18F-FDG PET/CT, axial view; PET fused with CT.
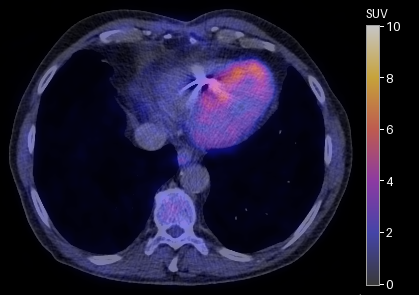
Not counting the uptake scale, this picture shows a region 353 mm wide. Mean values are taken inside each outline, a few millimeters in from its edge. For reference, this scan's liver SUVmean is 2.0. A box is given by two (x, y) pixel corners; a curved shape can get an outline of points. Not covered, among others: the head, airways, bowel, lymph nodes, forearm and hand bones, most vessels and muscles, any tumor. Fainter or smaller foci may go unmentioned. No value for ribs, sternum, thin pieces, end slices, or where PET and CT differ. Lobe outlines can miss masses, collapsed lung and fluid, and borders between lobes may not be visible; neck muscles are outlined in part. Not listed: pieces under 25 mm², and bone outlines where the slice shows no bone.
Thoracic level.
The left lower lobe is at (204, 100)-(323, 252), SUVmean 0.3, well below the liver. The right lower lobe is at (35, 83)-(177, 253), SUVmean 0.3, well below the liver. The right middle lobe is at (42, 51)-(109, 99), SUVmean 0.2, well below the liver. The left upper lobe is at (281, 68)-(315, 104). Myocardium, (192, 62)-(277, 142), SUVmean 3.4, above the liver. The left ventricle is at (232, 69)-(266, 111), SUVmean 3.4, above the liver. The right ventricle is at (159, 59)-(243, 110), SUVmean 2.1, similar to the liver. Aorta (179, 165)-(209, 191): SUVmean 1.1, below the liver. Inferior vena cava, (135, 123)-(166, 150), SUVmean 1.2, below the liver. Left deep back muscles, (181, 248)-(234, 273), SUVmean 1.1. Right deep back muscles (122, 248)-(169, 273): SUVmean 0.9. The vertebrae (parts of two levels) are at (145, 188)-(207, 253) and (168, 259)-(177, 270), SUVmean 2.2. Right ribs at (38, 65)-(57, 91) and (28, 125)-(34, 151) and (31, 188)-(47, 224) and (87, 256)-(118, 264). The left ribs are at (309, 76)-(323, 101) and (325, 136)-(331, 162) and (285, 200)-(320, 245) and (218, 248)-(252, 261).